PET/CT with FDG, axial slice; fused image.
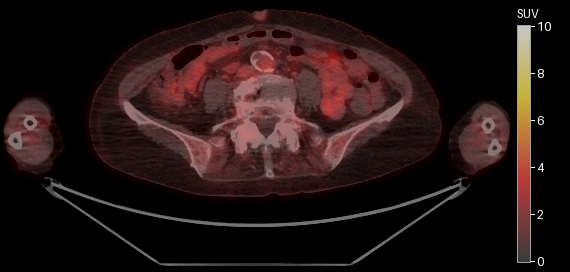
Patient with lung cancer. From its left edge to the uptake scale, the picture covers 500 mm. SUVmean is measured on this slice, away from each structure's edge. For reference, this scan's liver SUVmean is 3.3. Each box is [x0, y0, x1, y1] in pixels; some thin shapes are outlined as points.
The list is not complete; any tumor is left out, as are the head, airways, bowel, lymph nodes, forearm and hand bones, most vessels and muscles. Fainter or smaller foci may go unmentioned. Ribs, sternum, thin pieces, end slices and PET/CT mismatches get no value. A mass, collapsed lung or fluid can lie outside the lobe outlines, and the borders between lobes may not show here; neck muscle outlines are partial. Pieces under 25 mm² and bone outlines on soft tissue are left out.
Lower abdomen, at the iliac crests.
Outlined structures:
- Aorta: [252, 51, 273, 70]; SUVmean 2.3, below the liver
- Inferior vena cava: [238, 65, 253, 75]
- Left deep back muscles: [275, 152, 320, 178]; SUVmean 1.1
- Right deep back muscles: [214, 150, 262, 180]; SUVmean 0.9
- Left gluteus medius: outline 385,123 388,123 389,127 379,136 350,150 352,143 361,134 374,126
- Right gluteus medius: outline 135,125 152,127 174,137 184,146 186,156 182,157 144,135; SUVmean 0.7
- Left psoas: [297, 72, 319, 106]; SUVmean 0.8
- Right psoas: [203, 78, 229, 110]; SUVmean 0.8
- Right iliacus: [166, 123, 187, 131]
- Left ilium: outline 400,100 403,104 391,119 360,131 350,140 334,167 324,159 330,137 382,114; SUVmean 1.6
- Right ilium: outline 124,100 148,119 208,143 210,153 202,175 191,165 190,154 180,139 162,128 132,119 123,107; SUVmean 1.5
- Sacrum: [209, 137, 223, 147] and [312, 135, 322, 144]
- Vertebrae (parts of two levels): [235, 76, 282, 96] and [213, 95, 317, 148]; SUVmean 1.5